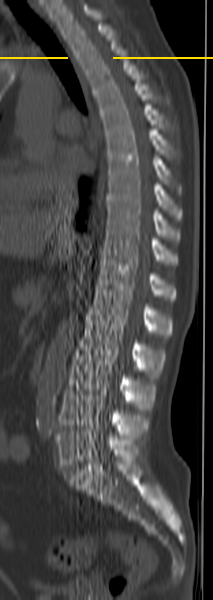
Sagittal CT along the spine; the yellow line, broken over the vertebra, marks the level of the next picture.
The line crosses the T3 vertebral body.
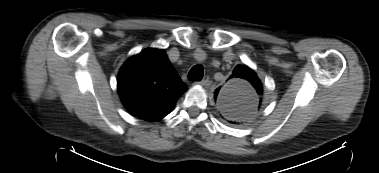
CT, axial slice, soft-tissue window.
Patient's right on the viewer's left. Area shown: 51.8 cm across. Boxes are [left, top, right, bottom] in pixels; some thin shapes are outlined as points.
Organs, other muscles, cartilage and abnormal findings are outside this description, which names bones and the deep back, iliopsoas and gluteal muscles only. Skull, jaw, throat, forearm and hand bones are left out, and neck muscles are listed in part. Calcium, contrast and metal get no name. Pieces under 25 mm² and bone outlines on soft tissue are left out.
T3 at [183, 88, 206, 108] and [189, 117, 206, 129]. Part of T4: [168, 111, 187, 126] and [206, 123, 215, 132] and [199, 113, 205, 117]. The left rib 1 is at [240, 55, 255, 69]. Left rib 2 at [265, 77, 274, 89]. The left rib 3 is at [264, 102, 274, 114]. Left rib 4: outline 209,114 225,127 235,130 251,130 251,132 237,136 221,131 217,129. The right rib 1 is at [151, 39, 167, 48]. Right rib 2 at [128, 45, 141, 55]. Right rib 3: [110, 76, 116, 90]. Right rib 4 at [119, 110, 136, 124] and [166, 105, 180, 119]. The left clavicle is at [213, 30, 238, 48]. Right clavicle at [172, 28, 192, 46]. Left humerus: [312, 50, 345, 85]. Right humerus: [53, 23, 87, 57]. Left scapula at outline 307,72 316,83 312,97 275,132 257,144 255,142 257,138 272,132 289,114. The right scapula is at outline 86,53 88,54 87,68 99,106 112,123 121,127 122,132 108,124 93,101 80,89 76,77 77,60 and [96, 29, 100, 35]. The left paraspinal muscles are at [194, 124, 214, 141]. The right paraspinal muscles are at [162, 122, 186, 140].